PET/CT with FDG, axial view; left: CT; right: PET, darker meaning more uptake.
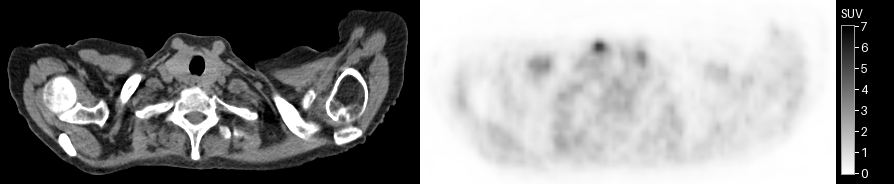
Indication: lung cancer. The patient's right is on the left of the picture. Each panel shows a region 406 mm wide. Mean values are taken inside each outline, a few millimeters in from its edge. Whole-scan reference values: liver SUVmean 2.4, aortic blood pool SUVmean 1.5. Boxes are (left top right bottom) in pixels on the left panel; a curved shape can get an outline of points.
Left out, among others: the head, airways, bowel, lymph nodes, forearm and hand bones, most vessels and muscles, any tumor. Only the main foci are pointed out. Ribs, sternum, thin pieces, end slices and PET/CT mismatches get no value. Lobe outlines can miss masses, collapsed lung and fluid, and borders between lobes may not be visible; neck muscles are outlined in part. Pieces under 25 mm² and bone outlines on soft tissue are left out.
Level of the thoracic inlet.
On this slice:
- Left thyroid lobe: (203 53 220 85); SUVmean 1.6, below the liver
- Right thyroid lobe: (172 53 192 74)
- Left deep back muscles: (202 132 226 155); SUVmean 1.0
- Right deep back muscles: (159 126 187 151); SUVmean 1.3
- Left clavicle: (276 97 320 139); SUVmean 1.0
- Right clavicle: (120 75 139 105)
- Left humerus: (326 67 367 122); SUVmean 0.8
- Right humerus: (43 76 77 116); SUVmean 0.4
- Left scapula: (335 122 360 143) and (304 92 314 106); SUVmean 0.8
- Right scapula: (59 101 108 124) and (58 134 75 154); SUVmean 0.9
- Vertebrae (parts of three levels): (181 88 200 96) and outline 200,96 210,99 219,120 199,137 199,156 194,159 188,133 165,119 183,97 196,99 and (220 127 230 138); SUVmean 1.6
- Right rib: (136 103 172 118)
- Left rib: (222 104 256 119)
There is a focus of increased uptake in the lower neck, near the midline, next to the right thyroid lobe (peak SUV 5.4 in this picture), at (173 42 185 52).